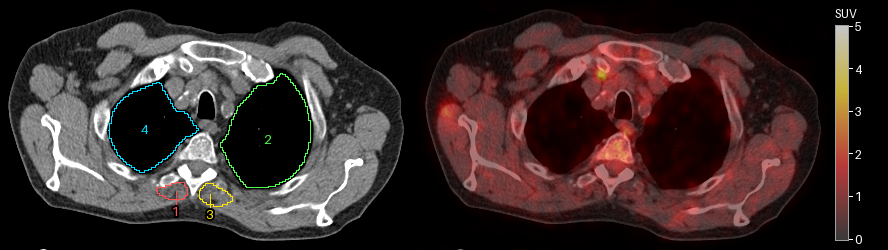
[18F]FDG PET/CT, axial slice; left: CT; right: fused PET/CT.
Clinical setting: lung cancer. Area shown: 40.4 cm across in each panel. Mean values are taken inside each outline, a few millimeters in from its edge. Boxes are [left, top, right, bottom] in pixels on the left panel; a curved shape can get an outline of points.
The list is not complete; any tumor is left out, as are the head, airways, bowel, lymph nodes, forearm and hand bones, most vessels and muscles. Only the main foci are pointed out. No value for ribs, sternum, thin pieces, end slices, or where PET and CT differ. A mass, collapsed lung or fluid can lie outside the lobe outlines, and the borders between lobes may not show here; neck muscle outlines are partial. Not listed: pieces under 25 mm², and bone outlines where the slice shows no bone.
The slice passes through the chest.
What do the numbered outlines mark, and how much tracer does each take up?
1: right deep back muscles, SUVmean 0.8
2: left upper lobe, SUVmean 0.3
3: left deep back muscles, SUVmean 0.7
4: right upper lobe, SUVmean 0.4
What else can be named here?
Left thyroid lobe: [208, 75, 215, 90]
Right thyroid lobe: [205, 74, 207, 87]
Right clavicle: [179, 58, 191, 71]
Left scapula: outline 357,158 362,163 348,171 346,184 324,206 330,223 317,224 316,212 309,207 293,208 279,214 271,212 301,203 322,203 343,183 346,161
Right scapula: outline 45,115 60,125 57,137 60,153 96,172 103,181 84,170 62,166 57,171 58,188 48,187 47,182 55,171 55,160 52,134 41,122; SUVmean 0.8
Sternum: [181, 41, 245, 64]
Vertebrae (parts of two levels): [182, 133, 215, 162] and [179, 165, 190, 175] and [202, 168, 213, 175] and [182, 173, 215, 193] and [160, 174, 178, 186]; SUVmean 2.1
Right ribs: [131, 57, 170, 87] and [94, 111, 108, 139] and [108, 163, 136, 179]
Left ribs: [254, 63, 273, 81] and [305, 82, 325, 138] and [271, 174, 305, 193]
Focal uptake in the chest, near the midline, next to the right clavicle, at [180, 69, 188, 80]: peak SUV 3.5 in this picture.